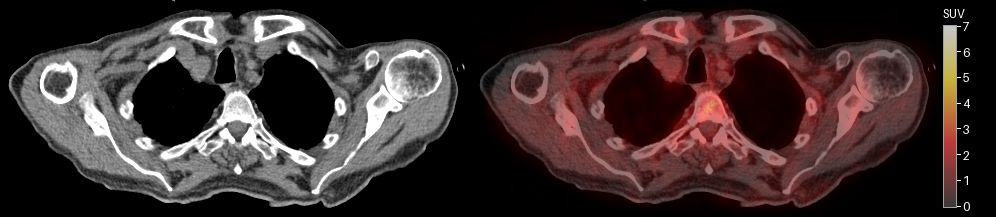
[18F]FDG PET/CT, axial view; CT on the left, PET fused with CT on the right.
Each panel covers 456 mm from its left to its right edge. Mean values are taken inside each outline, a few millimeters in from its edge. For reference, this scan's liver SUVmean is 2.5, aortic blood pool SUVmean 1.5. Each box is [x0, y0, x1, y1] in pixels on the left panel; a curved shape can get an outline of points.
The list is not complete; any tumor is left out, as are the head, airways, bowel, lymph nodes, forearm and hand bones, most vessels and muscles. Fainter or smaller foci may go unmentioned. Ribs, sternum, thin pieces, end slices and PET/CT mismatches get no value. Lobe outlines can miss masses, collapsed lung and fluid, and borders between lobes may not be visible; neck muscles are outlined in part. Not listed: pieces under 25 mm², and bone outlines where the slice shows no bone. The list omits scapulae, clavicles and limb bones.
Chest.
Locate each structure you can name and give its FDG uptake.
Structures:
Upper lobe of the left lung: [250, 54, 333, 147]; mean SUV 0.4, well below the liver
Upper lobe of the right lung: [133, 59, 223, 144]; mean SUV 0.5, well below the liver
Left paraspinal muscles: [241, 148, 268, 168]; mean SUV 0.9
Right paraspinal muscles: [200, 146, 232, 168]; mean SUV 0.9
Vertebrae (parts of two levels): [220, 92, 256, 122] and outline 249,128 254,132 255,139 266,143 272,149 274,156 266,158 263,152 258,150 251,142 243,142 243,137 and [220, 129, 234, 141] and [200, 140, 222, 155] and [235, 165, 240, 173]; mean SUV 2.5
Right ribs: [149, 48, 174, 73] and [121, 102, 132, 118] and outline 218,120 221,123 219,128 199,147 192,145 180,155 169,158 161,156 173,146 189,142 214,127 and [136, 139, 152, 148]
Left ribs: outline 292,42 297,47 309,48 309,54 317,60 317,68 311,62 307,63 302,56 295,55 287,48 289,43 and [335, 99, 345, 115] and outline 257,119 280,144 303,152 313,158 314,162 301,164 282,149 275,152 258,134 255,126 and [323, 134, 337, 148]